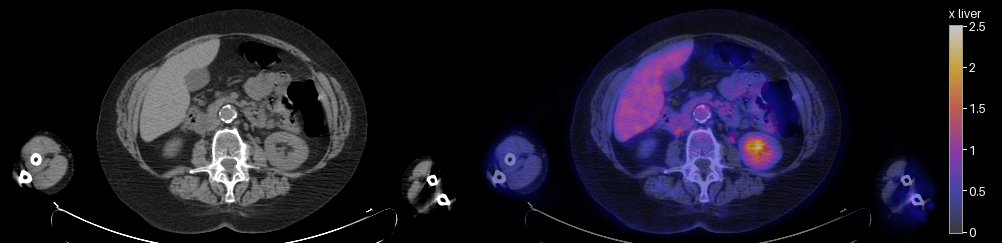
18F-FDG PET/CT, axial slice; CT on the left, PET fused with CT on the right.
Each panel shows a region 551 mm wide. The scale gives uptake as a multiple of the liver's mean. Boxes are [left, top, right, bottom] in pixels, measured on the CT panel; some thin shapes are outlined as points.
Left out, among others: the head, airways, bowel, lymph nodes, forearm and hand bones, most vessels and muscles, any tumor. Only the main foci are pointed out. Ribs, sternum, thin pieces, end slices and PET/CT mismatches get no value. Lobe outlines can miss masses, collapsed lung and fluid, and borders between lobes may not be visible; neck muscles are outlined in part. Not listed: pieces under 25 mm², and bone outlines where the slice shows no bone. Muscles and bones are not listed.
Abdomen.
The gallbladder is at [185, 68, 208, 90], mean uptake 0.5 times the liver's. Left kidney, [264, 132, 308, 170], mean uptake 1.0 times the liver's. Right kidney: [163, 137, 181, 157]. Liver [140, 39, 218, 141]: here 1.0 times the whole liver's mean. Aorta [219, 105, 236, 122]: mean uptake 0.7 times the liver's. The inferior vena cava is at [207, 118, 218, 130].
Increased uptake in or close to the left kidney lies at [277, 142, 287, 149]; peak uptake 2.4 times the liver's mean.